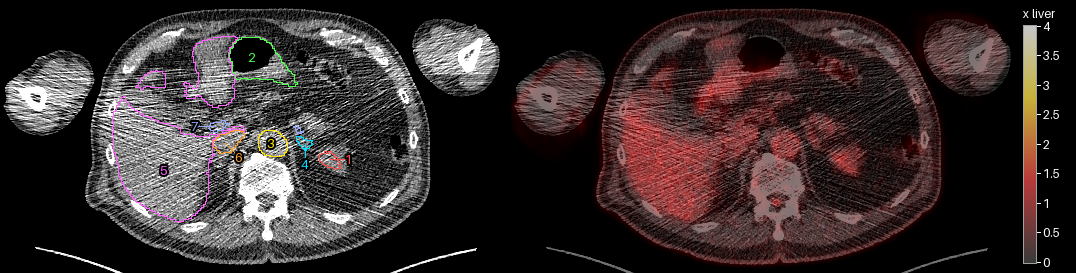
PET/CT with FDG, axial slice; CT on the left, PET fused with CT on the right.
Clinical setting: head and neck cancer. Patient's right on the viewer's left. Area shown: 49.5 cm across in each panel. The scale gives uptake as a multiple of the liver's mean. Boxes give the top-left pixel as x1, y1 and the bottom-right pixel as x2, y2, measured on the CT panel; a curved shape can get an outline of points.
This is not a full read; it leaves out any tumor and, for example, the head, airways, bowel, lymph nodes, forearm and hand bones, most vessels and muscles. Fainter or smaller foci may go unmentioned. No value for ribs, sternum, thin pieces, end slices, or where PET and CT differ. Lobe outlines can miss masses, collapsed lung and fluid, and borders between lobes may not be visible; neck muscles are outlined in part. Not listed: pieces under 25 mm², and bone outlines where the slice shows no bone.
Abdominal level.
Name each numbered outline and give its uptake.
1: left kidney
2: stomach, mean uptake 0.3 times the liver's
3: aorta, mean uptake 0.8 times the liver's
4: left adrenal gland
5: liver, mean uptake on this slice 0.9 times the whole liver's mean
6: inferior vena cava, mean uptake 0.8 times the liver's
7: portal and splenic vein
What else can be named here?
Right adrenal gland: x1=212 y1=154 x2=225 y2=176
Gallbladder: x1=126 y1=88 x2=188 y2=127; mean uptake 0.3 times the liver's
Pancreas: x1=299 y1=116 x2=334 y2=136; mean uptake 0.6 times the liver's
Left deep back muscles: x1=276 y1=210 x2=335 y2=243; mean uptake 0.3 times the liver's
Right deep back muscles: x1=200 y1=215 x2=259 y2=243; mean uptake 0.3 times the liver's
Left humerus: x1=457 y1=38 x2=481 y2=72; mean uptake 0.2 times the liver's
Right humerus: x1=18 y1=86 x2=47 y2=110; mean uptake 0.2 times the liver's
Vertebrae (parts of two levels): x1=240 y1=156 x2=291 y2=220 and outline 275,207 282,214 270,220 268,227 271,237 266,239 262,236 265,223 258,216 249,215 248,212 251,209 256,209 267,213; mean uptake 0.4 times the liver's
Right ribs: x1=123 y1=65 x2=131 y2=72 and x1=109 y1=102 x2=116 y2=114 and x1=107 y1=146 x2=113 y2=163 and x1=132 y1=201 x2=149 y2=216 and x1=183 y1=222 x2=205 y2=230
Left ribs: x1=379 y1=58 x2=386 y2=63 and x1=399 y1=89 x2=407 y2=102 and x1=410 y1=131 x2=416 y2=147 and x1=381 y1=190 x2=397 y2=205 and x1=325 y1=214 x2=349 y2=222